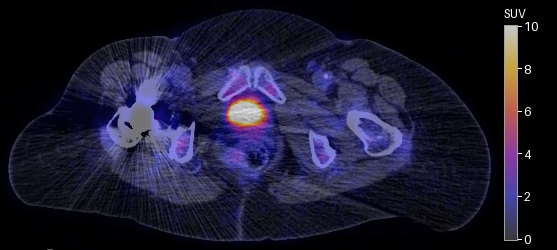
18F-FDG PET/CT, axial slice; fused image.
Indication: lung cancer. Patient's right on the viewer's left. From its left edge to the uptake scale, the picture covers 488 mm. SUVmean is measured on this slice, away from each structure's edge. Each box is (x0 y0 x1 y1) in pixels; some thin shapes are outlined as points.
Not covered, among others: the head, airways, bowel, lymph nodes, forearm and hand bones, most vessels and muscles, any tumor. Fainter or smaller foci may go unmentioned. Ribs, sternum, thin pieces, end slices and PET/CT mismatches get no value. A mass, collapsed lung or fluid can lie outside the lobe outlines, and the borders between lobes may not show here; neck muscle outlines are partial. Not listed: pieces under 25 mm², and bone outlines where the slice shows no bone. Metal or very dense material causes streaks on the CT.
The slice passes through the pelvis.
[{"structure": "urinary bladder", "location": "(243 96 258 104)"}, {"structure": "left femoral vein", "location": "(316 76 320 81)"}, {"structure": "left gluteus maximus", "location": "(273 161 398 203)", "uptake": "SUVmean about 0.7"}, {"structure": "right gluteus maximus", "location": "(110 153 218 203)", "uptake": "SUVmean about 0.7"}, {"structure": "left iliopsoas", "location": "(341 82 366 106)", "uptake": "SUVmean about 0.9"}, {"structure": "left ischium", "location": "(308 130 335 167)", "uptake": "SUVmean about 2.4"}, {"structure": "left pubic bone", "location": "(254 67 284 103)", "uptake": "SUVmean about 2.5"}, {"structure": "right hip bone", "location": "(160 124 193 163)", "uptake": "SUVmean about 2.4"}, {"structure": "right pubic bone", "location": "(217 65 250 100)", "uptake": "SUVmean about 2.7"}, {"structure": "left femur", "location": "(346 109 401 156)", "uptake": "SUVmean about 1.5"}, {"structure": "right femur", "location": "(109 95 161 147)", "uptake": "SUVmean about 0.5"}]
On PET there is increased uptake at (226 96 267 129), in or next to the urinary bladder (peak over SUV 10, where the scale ends).